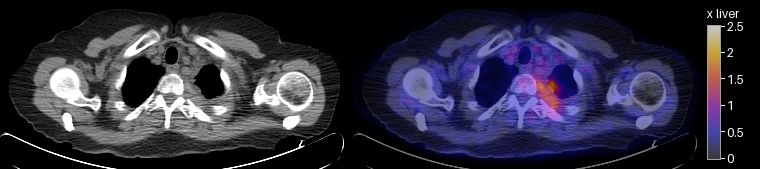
PET/CT with FDG, axial view; CT on the left, PET fused with CT on the right.
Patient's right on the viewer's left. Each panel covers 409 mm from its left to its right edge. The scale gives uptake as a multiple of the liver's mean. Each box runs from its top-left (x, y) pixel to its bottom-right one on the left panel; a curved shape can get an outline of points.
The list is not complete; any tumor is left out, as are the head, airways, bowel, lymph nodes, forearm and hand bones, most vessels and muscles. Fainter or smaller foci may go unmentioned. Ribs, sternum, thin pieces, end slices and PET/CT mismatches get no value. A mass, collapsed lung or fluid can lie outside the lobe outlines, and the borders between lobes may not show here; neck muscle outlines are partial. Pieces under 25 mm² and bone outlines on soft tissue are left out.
Level of the thoracic inlet.
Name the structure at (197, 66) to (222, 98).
Left upper lobe.
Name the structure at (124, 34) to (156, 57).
Right clavicle.
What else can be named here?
Left clavicle: (197, 38) to (226, 58)
Right upper lobe: (123, 59) to (163, 106); mean uptake 0.3 times the liver's
Left scapula: (254, 84) to (280, 105) and (283, 115) to (299, 127)
Right ribs: (116, 70) to (125, 89) and (126, 93) to (155, 119) and (116, 102) to (125, 109)
Left humerus: (276, 72) to (312, 111); mean uptake 0.1 times the liver's
Right humerus: (50, 68) to (80, 100); mean uptake 0.2 times the liver's
Right scapula: (67, 91) to (99, 109) and (62, 113) to (72, 130)
Left ribs: (220, 72) to (228, 88) and (188, 100) to (208, 120) and (212, 106) to (225, 114)
Vertebrae (parts of two levels): (158, 74) to (182, 94) and (146, 95) to (166, 111) and (173, 98) to (191, 116) and (165, 105) to (176, 127); mean uptake 0.8 times the liver's
Right deep back muscles: (142, 109) to (163, 128); mean uptake 0.4 times the liver's
Left deep back muscles: (171, 112) to (192, 130); mean uptake 0.6 times the liver's
There is a focus of increased uptake in the lower neck or upper chest, left of the midline, next to the left upper lobe and a left rib (peak uptake 2.0 times the liver's mean), at (184, 81) to (203, 106).